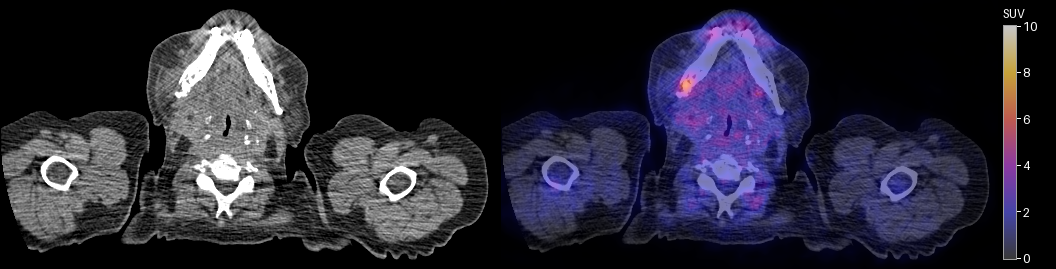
FDG PET/CT, axial slice; left: CT; right: fused PET/CT.
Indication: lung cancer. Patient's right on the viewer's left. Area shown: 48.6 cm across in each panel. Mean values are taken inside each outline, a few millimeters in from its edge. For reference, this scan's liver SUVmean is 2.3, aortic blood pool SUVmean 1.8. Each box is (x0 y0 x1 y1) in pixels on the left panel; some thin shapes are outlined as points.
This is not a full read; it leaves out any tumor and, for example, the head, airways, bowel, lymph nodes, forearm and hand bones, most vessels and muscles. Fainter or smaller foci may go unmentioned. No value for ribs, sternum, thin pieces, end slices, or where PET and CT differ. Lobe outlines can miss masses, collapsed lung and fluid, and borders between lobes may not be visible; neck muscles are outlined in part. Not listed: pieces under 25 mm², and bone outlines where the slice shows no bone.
Level of the middle cervical spine.
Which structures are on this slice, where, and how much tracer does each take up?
| Structure | Location | Uptake |
|---|---|---|
| left deep back muscles (part) | (234 195 254 219) | SUVmean about 1.6 |
| right deep back muscles (part) | (191 195 210 213) | SUVmean about 1.8 |
| left humerus | (379 166 415 201) | SUVmean about 1.5 |
| right humerus | (41 156 77 191) | SUVmean about 1.5 |
| cervical vertebrae (parts of two levels) | (194 157 240 179) and (244 161 257 171) and outline 200,174 210,178 214,188 223,195 233,194 240,181 248,175 253,178 253,187 251,191 243,191 231,200 228,205 230,217 225,210 217,216 217,197 213,191 198,185 | SUVmean about 1.5 |
There is a focus of increased uptake at the level of the middle of the neck, over 4 cm in front of the spine, right of the midline (peak SUV 6.6 in this picture), at (175 72 206 98). There is a focus of increased uptake at the level of the middle of the neck, over 4 cm in front of the spine, left of the midline (peak SUV 4.7 in this picture), at (250 86 262 97). Focal uptake at the level of the middle of the neck, over 4 cm in front of the spine, at (228 19 249 36): peak SUV 4.0 in this picture. Focal uptake at the level of the middle of the neck, over 4 cm in front of the spine, at (205 26 219 41): peak SUV 4.0 in this picture. Focal uptake at the level of the middle of the neck, left of the midline, in front of the spine, at (233 132 240 138): peak SUV 3.9 in this picture. There is a focus of increased uptake at the level of the middle of the neck, over 4 cm in front of the spine, near the midline (peak SUV 3.8 in this picture), at (224 76 243 93).